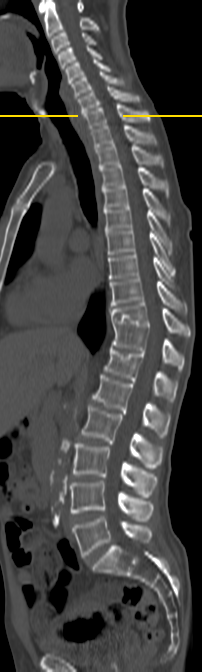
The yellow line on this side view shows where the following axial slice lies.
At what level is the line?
The slice is at T1.
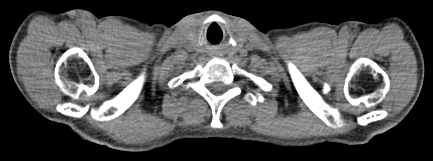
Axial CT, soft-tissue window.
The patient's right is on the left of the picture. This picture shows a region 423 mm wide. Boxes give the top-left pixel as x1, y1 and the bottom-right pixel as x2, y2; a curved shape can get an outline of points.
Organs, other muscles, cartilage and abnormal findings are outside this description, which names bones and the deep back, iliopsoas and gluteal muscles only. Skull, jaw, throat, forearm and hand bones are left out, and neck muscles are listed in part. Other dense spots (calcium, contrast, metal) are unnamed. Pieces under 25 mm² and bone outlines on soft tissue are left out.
Structures:
T1 vertebra: outline 212,60 225,61 233,80 212,80 204,82 203,87 217,97 229,89 239,88 240,91 220,108 217,117 220,127 210,125 214,114 209,101 193,88 183,88 183,84 199,81 206,64
Part of T2: x1=246 y1=94 x2=256 y2=103
Left 1st rib: x1=238 y1=69 x2=271 y2=90
Left 2nd rib: x1=257 y1=90 x2=263 y2=100
Right 1st rib: x1=169 y1=67 x2=198 y2=87
Left clavicle: outline 286,60 297,68 314,91 339,109 341,124 328,124 309,107 291,77
Right clavicle: outline 142,74 143,82 137,96 122,112 107,119 93,116 94,109
Left humerus: x1=344 y1=57 x2=388 y2=108
Right humerus: x1=55 y1=47 x2=98 y2=100
Left scapula: x1=358 y1=108 x2=386 y2=124 and x1=318 y1=83 x2=328 y2=98
Right scapula: x1=58 y1=100 x2=88 y2=117
Left deep back muscles: x1=224 y1=100 x2=249 y2=122
Right deep back muscles: x1=181 y1=97 x2=208 y2=120